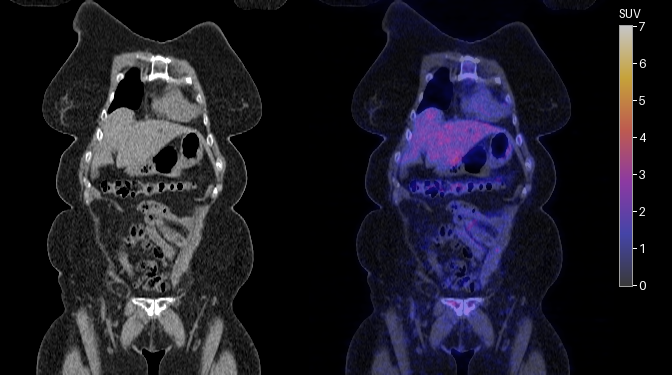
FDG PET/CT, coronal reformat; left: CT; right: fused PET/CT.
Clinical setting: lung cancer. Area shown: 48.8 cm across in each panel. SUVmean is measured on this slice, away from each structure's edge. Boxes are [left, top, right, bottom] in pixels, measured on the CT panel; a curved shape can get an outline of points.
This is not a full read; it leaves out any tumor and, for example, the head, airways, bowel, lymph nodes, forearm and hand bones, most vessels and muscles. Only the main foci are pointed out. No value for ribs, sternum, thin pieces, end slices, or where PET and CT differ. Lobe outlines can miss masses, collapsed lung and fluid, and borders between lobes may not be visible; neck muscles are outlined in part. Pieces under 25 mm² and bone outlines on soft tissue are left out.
The plane lies in the front part of the trunk.
[{"structure": "gallbladder", "location": "[91, 169, 97, 177]"}, {"structure": "liver", "location": "[91, 109, 190, 170]", "uptake": "mean SUV 2.1"}, {"structure": "middle lobe of the right lung", "location": "[109, 82, 141, 111]", "uptake": "mean SUV 0.4"}, {"structure": "upper lobe of the right lung", "location": "[121, 71, 139, 81]"}, {"structure": "stomach with its contents", "location": "[126, 131, 202, 175]", "uptake": "mean SUV 0.9"}, {"structure": "right ventricle", "location": "[154, 88, 192, 119]", "uptake": "mean SUV 1.5"}, {"structure": "left pubic bone near the pubic tubercle", "location": "[154, 298, 171, 314]", "uptake": "mean SUV 1.7"}, {"structure": "right pubis", "location": "[132, 298, 153, 314]", "uptake": "mean SUV 2.0"}, {"structure": "sternum", "location": "[149, 56, 167, 80]"}, {"structure": "right ribs", "location": "[117, 75, 122, 80] and [109, 94, 113, 100] and [101, 111, 106, 117] and [97, 129, 101, 138] and [86, 152, 90, 160]"}, {"structure": "left ribs", "location": "[203, 116, 206, 121] and [209, 135, 212, 141] and [217, 159, 221, 166]"}]